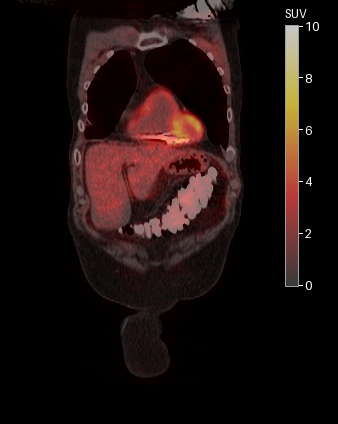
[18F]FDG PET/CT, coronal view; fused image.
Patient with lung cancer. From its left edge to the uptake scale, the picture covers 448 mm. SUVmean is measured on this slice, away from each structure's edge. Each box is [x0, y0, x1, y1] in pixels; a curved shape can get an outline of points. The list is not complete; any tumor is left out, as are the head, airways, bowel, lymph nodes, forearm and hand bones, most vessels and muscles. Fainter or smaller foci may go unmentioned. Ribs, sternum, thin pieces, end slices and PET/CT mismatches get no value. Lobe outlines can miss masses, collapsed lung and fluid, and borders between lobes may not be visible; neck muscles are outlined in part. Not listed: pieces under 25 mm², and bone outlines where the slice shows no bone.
The plane lies in the front part of the trunk.
Liver [85, 144, 184, 228]: mean SUV 2.3. Middle lobe of the right lung, [85, 99, 126, 138], mean SUV 0.4. Upper lobe of the left lung [145, 41, 228, 147]: mean SUV 0.3. Upper lobe of the right lung, [87, 51, 135, 104], mean SUV 0.3. Stomach with its contents, [163, 150, 208, 173], mean SUV 1.7. Heart muscle [169, 113, 205, 142]: mean SUV 5.3. The right atrium is at [122, 113, 126, 115]. Left ventricle, [181, 118, 201, 138], mean SUV 4.0. Right ventricle [128, 90, 184, 143]: mean SUV 2.5. Sternum: [137, 32, 165, 50]. The right ribs are at [106, 51, 112, 57] and [94, 66, 98, 72] and [84, 83, 88, 89] and [82, 103, 86, 113] and [78, 120, 83, 130] and [73, 148, 79, 164]. The left ribs are at [190, 39, 195, 46] and [207, 53, 212, 59] and [218, 68, 222, 74] and [223, 86, 229, 93] and [227, 109, 231, 121] and [227, 146, 234, 153].